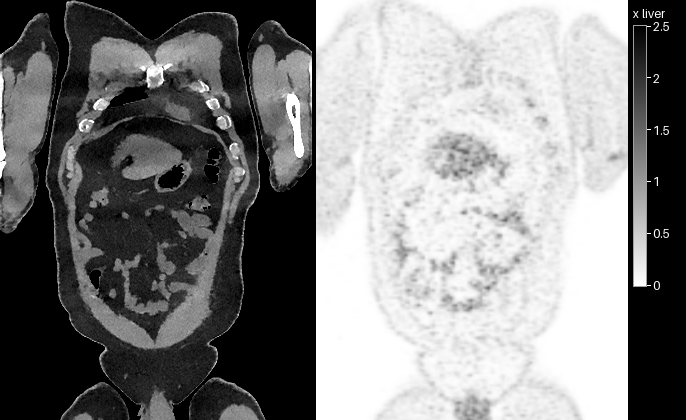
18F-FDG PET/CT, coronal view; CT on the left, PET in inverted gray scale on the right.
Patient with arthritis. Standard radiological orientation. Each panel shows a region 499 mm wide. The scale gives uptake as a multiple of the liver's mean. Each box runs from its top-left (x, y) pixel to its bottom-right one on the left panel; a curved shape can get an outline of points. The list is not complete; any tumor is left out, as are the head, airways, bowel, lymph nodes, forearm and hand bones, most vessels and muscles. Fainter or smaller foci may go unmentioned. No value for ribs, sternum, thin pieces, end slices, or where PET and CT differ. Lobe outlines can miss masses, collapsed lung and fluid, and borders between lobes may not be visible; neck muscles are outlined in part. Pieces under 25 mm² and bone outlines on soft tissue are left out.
The plane lies in the front part of the trunk.
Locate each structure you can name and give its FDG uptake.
On this slice:
Liver: (95, 127) to (181, 179); mean uptake on this slice 0.7 times the whole liver's mean
Right middle lobe: (107, 87) to (146, 105)
Stomach: (154, 159) to (192, 190); mean uptake 0.4 times the liver's
Right ventricle: (168, 104) to (189, 118)
Left humerus: (286, 90) to (303, 155); mean uptake 0.2 times the liver's
Right humerus: (0, 126) to (4, 160)
Sternum: (146, 64) to (162, 85)
Right ribs: (94, 100) to (99, 109) and (79, 120) to (84, 130)
Left ribs: (200, 81) to (207, 91) and (206, 99) to (218, 108) and (218, 115) to (229, 128)